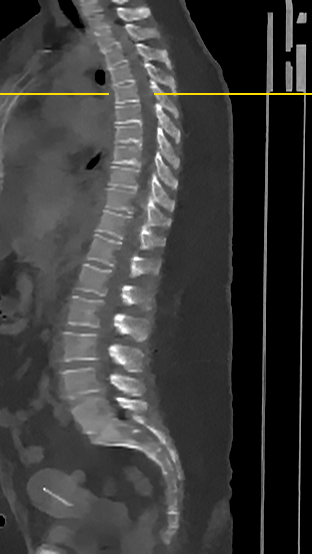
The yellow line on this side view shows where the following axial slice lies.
The slice is at T5.
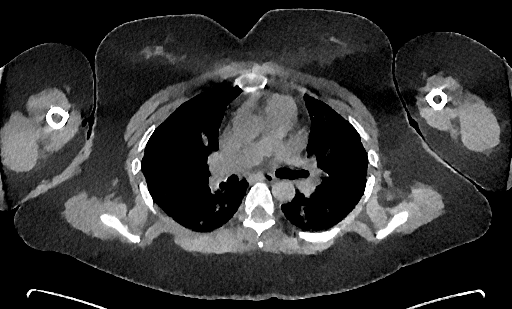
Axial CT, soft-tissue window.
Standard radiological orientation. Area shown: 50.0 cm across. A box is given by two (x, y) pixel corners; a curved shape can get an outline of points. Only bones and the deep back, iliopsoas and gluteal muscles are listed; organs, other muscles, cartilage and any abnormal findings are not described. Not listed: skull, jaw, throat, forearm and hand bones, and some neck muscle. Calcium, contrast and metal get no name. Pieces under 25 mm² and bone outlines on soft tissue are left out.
T5: (245, 184)-(274, 214) and (244, 219)-(274, 235). Left rib 3 at (349, 116)-(367, 138). Left rib 4: (368, 150)-(377, 166). The left rib 5 is at (365, 174)-(374, 200). Left rib 6: (298, 228)-(340, 241). Right rib 3: (138, 125)-(154, 149). The right rib 4 is at (132, 159)-(140, 173). Right rib 5: (140, 182)-(153, 210). Sternum: (237, 72)-(266, 91). The left humerus is at (427, 87)-(447, 109). Right humerus: (46, 106)-(68, 128). Left scapula: (378, 212)-(407, 237). The right scapula is at outline (103, 215) (115, 216) (126, 231) (137, 236) (139, 240) (129, 240) (125, 235) (107, 226) (101, 220). Left paraspinal muscles: (264, 228)-(294, 249). Right paraspinal muscles at (223, 228)-(256, 247).